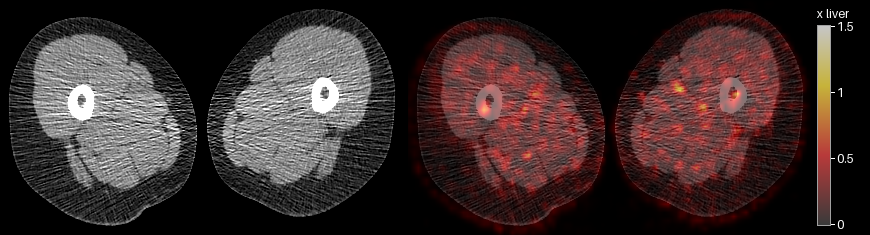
18F-FDG PET/CT, axial view; left: CT; right: fused PET/CT.
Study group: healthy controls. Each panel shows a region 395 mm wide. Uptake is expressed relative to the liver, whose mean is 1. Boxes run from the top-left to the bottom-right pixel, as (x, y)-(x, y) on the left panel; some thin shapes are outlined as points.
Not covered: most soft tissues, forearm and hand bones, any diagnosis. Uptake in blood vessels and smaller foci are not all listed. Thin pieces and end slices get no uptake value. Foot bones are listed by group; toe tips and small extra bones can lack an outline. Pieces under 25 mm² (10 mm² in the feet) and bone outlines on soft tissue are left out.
Thighs.
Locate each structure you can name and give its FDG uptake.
Outlined structures:
Left femur: (311, 77)-(338, 113); mean uptake 0.3 times the liver's
Right femur: (67, 84)-(94, 120); mean uptake 0.3 times the liver's